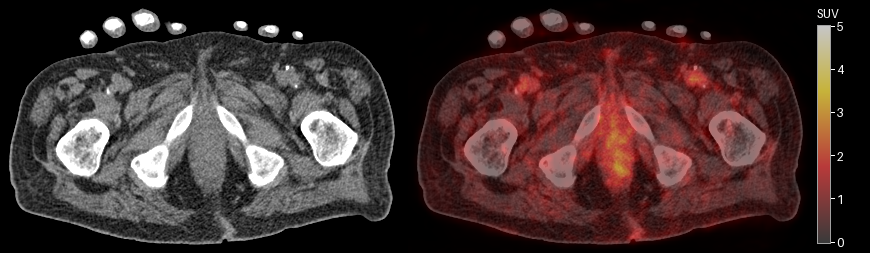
18F-FDG PET/CT, transverse slice; left: CT; right: fused PET/CT.
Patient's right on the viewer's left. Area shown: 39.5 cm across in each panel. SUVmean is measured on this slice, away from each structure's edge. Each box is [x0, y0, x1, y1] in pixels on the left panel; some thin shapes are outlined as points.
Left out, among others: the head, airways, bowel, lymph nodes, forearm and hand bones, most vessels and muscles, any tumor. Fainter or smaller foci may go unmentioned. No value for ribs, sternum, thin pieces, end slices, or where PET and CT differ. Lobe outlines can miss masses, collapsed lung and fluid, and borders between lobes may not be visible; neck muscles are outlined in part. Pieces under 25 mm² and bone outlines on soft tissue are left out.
The slice passes through the pelvis.
Structures:
- Left gluteus maximus: [250, 171, 364, 216]; SUVmean 0.7
- Right gluteus maximus: [59, 183, 187, 224]; SUVmean 0.7
- Left iliopsoas: [296, 92, 320, 111]; SUVmean 0.6
- Right iliopsoas: [94, 92, 115, 117]; SUVmean 0.6
- Left inferior pubic (ischiopubic) ramus and ischium: outline 214,103 235,117 248,143 273,152 283,160 270,182 264,185 251,182 248,176 250,161 242,146 228,133; SUVmean 0.8
- Right inferior pubic (ischiopubic) ramus and ischium: outline 190,104 189,123 170,143 167,152 164,163 166,180 161,187 150,187 137,176 131,161 163,143 177,114; SUVmean 0.7
- Left femur: [301, 110, 357, 166]; SUVmean 0.6
- Right femur: [55, 118, 109, 176]; SUVmean 0.6